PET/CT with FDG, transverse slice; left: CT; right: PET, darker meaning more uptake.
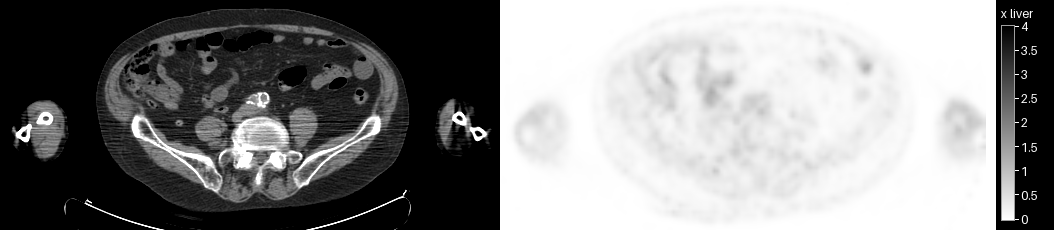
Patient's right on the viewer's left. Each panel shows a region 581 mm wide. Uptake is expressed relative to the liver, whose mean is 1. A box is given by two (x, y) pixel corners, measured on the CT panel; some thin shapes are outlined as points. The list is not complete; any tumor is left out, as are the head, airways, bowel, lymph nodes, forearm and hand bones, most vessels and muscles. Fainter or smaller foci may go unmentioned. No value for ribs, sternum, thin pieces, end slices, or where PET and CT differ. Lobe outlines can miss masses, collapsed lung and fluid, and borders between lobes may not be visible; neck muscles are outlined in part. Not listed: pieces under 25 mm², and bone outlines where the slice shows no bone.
The slice passes through the pelvis.
| Structure | Location | Uptake |
|---|---|---|
| left common iliac artery | (259, 93)-(269, 106) | - |
| right common iliac artery | (246, 94)-(258, 105) | - |
| left common iliac vein | (246, 107)-(256, 114) | - |
| right common iliac vein | (231, 108)-(245, 121) | - |
| left deep back muscles | (264, 173)-(293, 198) | mean uptake 0.3 times the liver's |
| right deep back muscles | (222, 171)-(253, 200) | mean uptake 0.3 times the liver's |
| left gluteus medius | outline (368, 138) (371, 142) (369, 147) (355, 160) (326, 176) (315, 177) (333, 158) | mean uptake 0.3 times the liver's |
| right gluteus medius | outline (141, 142) (182, 163) (194, 173) (197, 181) (191, 181) (154, 161) (140, 147) | mean uptake 0.3 times the liver's |
| left psoas | (290, 109)-(315, 143) | mean uptake 0.3 times the liver's |
| right psoas | (197, 117)-(224, 144) | mean uptake 0.4 times the liver's |
| right iliacus | (171, 143)-(195, 151) | - |
| left ilium | outline (374, 115) (380, 122) (379, 130) (375, 134) (329, 158) (306, 184) (300, 187) (296, 184) (293, 174) (308, 157) (352, 138) | mean uptake 0.4 times the liver's |
| right ilium | outline (136, 115) (143, 116) (165, 144) (185, 153) (207, 157) (221, 177) (218, 190) (206, 187) (192, 169) (169, 152) (134, 135) (132, 124) | mean uptake 0.4 times the liver's |
| vertebrae (parts of two levels) | (235, 117)-(286, 145) and outline (234, 144) (239, 147) (251, 145) (270, 148) (247, 149) (245, 152) (250, 154) (249, 160) (244, 159) (238, 166) (235, 166) (234, 158) (228, 153) (219, 158) (223, 151) and (270, 151)-(300, 167) and (241, 160)-(249, 167) and (272, 161)-(278, 168) and (256, 170)-(261, 183) | - |